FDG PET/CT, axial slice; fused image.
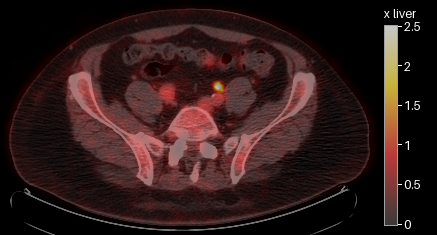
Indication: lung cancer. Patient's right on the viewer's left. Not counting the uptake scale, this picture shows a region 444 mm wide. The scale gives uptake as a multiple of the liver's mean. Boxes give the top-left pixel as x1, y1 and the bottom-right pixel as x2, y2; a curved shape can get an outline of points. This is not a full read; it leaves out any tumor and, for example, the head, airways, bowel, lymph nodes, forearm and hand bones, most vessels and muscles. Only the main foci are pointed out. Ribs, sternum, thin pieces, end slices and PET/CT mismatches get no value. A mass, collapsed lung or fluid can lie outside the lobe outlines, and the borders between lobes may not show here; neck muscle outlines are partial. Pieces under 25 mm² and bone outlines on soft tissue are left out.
Pelvic level.
Left iliac artery at x1=212 y1=93 x2=222 y2=105. Right iliac artery at x1=159 y1=84 x2=173 y2=95. The left iliac vein is at x1=198 y1=96 x2=213 y2=110. Right iliac vein: x1=161 y1=96 x2=172 y2=103. Left deep back muscles, x1=200 y1=162 x2=227 y2=189, mean uptake 0.3 times the liver's. Right deep back muscles x1=156 y1=164 x2=188 y2=189: mean uptake 0.3 times the liver's. Left gluteus maximus at x1=254 y1=171 x2=275 y2=178. Right gluteus maximus, x1=97 y1=167 x2=135 y2=186, mean uptake 0.2 times the liver's. Left gluteus medius x1=248 y1=100 x2=314 y2=168: mean uptake 0.2 times the liver's. The right gluteus medius is at x1=68 y1=104 x2=135 y2=169, mean uptake 0.3 times the liver's. The left psoas is at x1=224 y1=78 x2=253 y2=112, mean uptake 0.2 times the liver's. Left iliacus outline 290,83 289,98 283,110 258,128 250,132 243,131 244,124 263,106 276,101: mean uptake 0.2 times the liver's. Right psoas x1=127 y1=83 x2=160 y2=118: mean uptake 0.2 times the liver's. Right iliacus, outline 95,89 106,104 121,107 132,114 143,129 131,131 107,116 95,97, mean uptake 0.3 times the liver's. Left ilium outline 298,73 311,74 314,79 305,104 293,115 270,128 253,145 243,164 244,172 234,183 231,165 241,137 260,131 282,112 289,101 293,81: mean uptake 0.5 times the liver's. Right ilium outline 80,72 89,74 94,100 111,122 130,134 142,133 143,144 152,164 149,185 137,176 137,159 125,140 85,111 73,96 69,78: mean uptake 0.6 times the liver's. Sacrum: x1=143 y1=135 x2=165 y2=155 and x1=224 y1=137 x2=237 y2=152 and x1=169 y1=141 x2=184 y2=157 and x1=205 y1=144 x2=216 y2=155 and x1=194 y1=164 x2=198 y2=172. Vertebra x1=169 y1=107 x2=216 y2=139 and x1=172 y1=148 x2=181 y2=163 and x1=201 y1=148 x2=212 y2=157: mean uptake 0.7 times the liver's.
There is increased uptake outside the named organs at x1=216 y1=83 x2=221 y2=89 (peak over 2.5 x liver, where the scale ends).